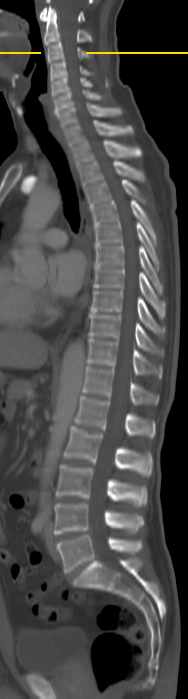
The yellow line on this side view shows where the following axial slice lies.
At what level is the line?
The slice is at C3.
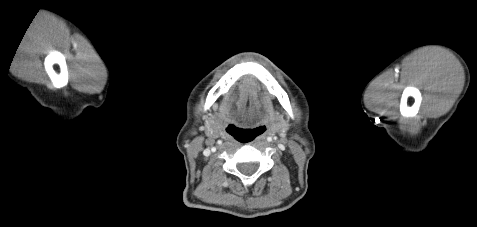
Axial CT, soft-tissue window.
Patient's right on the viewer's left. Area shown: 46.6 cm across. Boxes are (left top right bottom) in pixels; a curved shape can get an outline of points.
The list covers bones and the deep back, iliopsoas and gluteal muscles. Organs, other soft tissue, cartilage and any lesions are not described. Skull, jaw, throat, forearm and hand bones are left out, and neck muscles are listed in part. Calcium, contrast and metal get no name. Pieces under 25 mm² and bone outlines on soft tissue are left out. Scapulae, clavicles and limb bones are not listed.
[{"structure": "C3 vertebra", "location": "(220 145 273 184)"}]